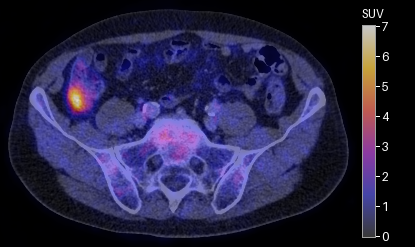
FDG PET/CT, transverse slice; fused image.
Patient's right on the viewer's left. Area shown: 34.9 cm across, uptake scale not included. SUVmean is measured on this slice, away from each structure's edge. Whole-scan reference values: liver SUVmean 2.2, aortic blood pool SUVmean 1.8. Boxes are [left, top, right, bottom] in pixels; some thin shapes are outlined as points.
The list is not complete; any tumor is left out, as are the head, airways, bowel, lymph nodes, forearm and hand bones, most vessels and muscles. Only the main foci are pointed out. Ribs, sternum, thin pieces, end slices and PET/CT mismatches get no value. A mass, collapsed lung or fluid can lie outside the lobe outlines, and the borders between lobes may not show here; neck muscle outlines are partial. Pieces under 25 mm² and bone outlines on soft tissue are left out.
The slice passes through the pelvis.
The left iliac artery is at [205, 102, 219, 115]. Right iliac artery at [143, 102, 158, 115]. Left iliac vein at [205, 116, 216, 130]. Right iliac vein: [134, 113, 145, 127]. Left deep back muscles, [180, 196, 209, 218], SUVmean about 0.8. The right deep back muscles are at [143, 193, 167, 218], SUVmean about 0.7. The left gluteus maximus is at [240, 170, 301, 211], SUVmean about 0.6. Right gluteus maximus, outline 56,176 65,176 101,193 112,202 115,212 100,211 63,191, SUVmean about 0.6. The left gluteus medius is at outline 317,111 321,111 321,123 309,152 273,177 251,184 251,175 260,158 286,141, SUVmean about 1.0. Right gluteus medius, outline 29,111 35,111 63,141 101,170 104,178 101,186 79,180 40,154 29,124, SUVmean about 1.0. Left iliopsoas, [216, 98, 304, 146], SUVmean about 0.9. The right iliopsoas is at [54, 99, 133, 146], SUVmean about 0.9. Left ilium, outline 314,87 322,91 324,104 296,124 281,141 262,151 247,173 241,197 229,209 217,214 211,204 214,192 220,179 239,157 240,150 255,150 278,139 302,114 308,93, SUVmean about 1.3. Right ilium outline 36,87 44,90 53,117 71,135 94,148 112,147 116,160 135,185 141,201 138,211 123,209 114,200 96,158 62,134 34,107 29,95: SUVmean about 1.5. The sacrum is at [114, 118, 238, 211], SUVmean about 1.8.
There is also increased uptake at [69, 88, 84, 110] (peak SUV 6.8 in this picture), outside the named organs.